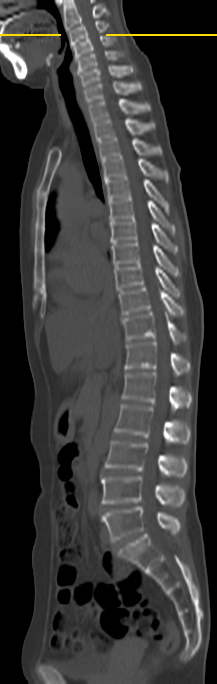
Sagittal CT along the spine; the yellow line, broken over the vertebra, marks the level of the next picture.
Level: C3.
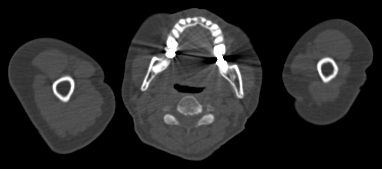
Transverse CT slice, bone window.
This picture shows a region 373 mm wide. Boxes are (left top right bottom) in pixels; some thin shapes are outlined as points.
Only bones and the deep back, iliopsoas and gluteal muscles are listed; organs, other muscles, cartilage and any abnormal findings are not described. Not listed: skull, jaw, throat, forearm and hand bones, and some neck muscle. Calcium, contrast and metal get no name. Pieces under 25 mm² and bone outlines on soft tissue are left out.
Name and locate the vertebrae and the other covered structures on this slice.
Anatomy:
C3 vertebra: (177 96 202 113) and (197 113 214 126) and (166 116 177 124) and (207 104 214 110)
Part of C4: (163 114 171 121)
Left humerus: (317 55 338 83)
Right humerus: (52 75 74 102)